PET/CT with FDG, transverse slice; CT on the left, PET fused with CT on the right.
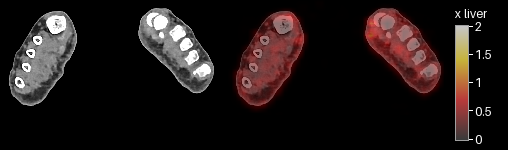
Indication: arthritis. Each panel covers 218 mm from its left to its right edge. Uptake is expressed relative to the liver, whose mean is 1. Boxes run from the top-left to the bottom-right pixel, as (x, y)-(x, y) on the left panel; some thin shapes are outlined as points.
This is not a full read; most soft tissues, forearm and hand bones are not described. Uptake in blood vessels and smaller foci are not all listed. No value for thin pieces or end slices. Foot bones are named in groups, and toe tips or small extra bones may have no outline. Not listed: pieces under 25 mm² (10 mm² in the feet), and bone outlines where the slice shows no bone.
The slice passes through the ankles or feet.
Left metatarsal bones, outline (177, 25) (184, 29) (185, 36) (190, 39) (191, 50) (196, 51) (197, 59) (194, 62) (188, 62) (189, 51) (181, 50) (180, 42) (175, 41) (169, 34) and (146, 12)-(168, 36) and (197, 65)-(210, 76), mean uptake 0.2 times the liver's. Right metatarsal bones (46, 16)-(65, 36) and (32, 35)-(42, 45) and (26, 48)-(35, 58) and (16, 77)-(24, 87) and (22, 62)-(30, 71): mean uptake 0.2 times the liver's.